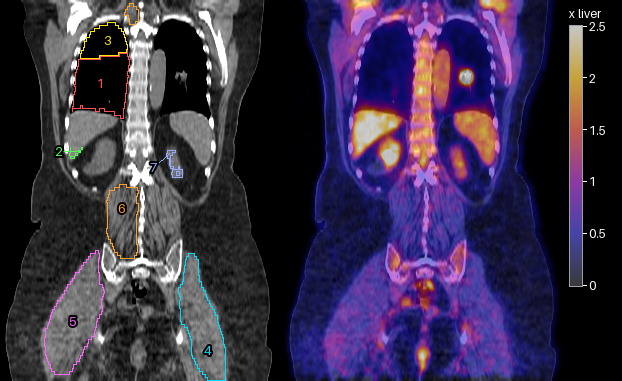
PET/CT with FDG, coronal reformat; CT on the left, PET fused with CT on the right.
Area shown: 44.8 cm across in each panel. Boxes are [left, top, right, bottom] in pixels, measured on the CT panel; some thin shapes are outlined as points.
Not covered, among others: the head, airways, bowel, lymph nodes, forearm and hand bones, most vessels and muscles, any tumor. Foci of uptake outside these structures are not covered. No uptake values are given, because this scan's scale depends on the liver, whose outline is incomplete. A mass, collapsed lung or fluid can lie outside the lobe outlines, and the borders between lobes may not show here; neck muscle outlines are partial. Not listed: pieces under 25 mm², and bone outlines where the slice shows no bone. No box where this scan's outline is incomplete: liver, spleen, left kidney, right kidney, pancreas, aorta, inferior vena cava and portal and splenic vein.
The plane lies in the back part of the trunk.
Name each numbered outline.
1: right lower lobe
2: liver (part)
3: right upper lobe
4: left gluteus maximus
5: right gluteus maximus
6: right deep back muscles
7: left kidney (part)
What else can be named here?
Left lower lobe: [161, 56, 209, 118] and [155, 44, 157, 49]
Left upper lobe: [155, 22, 206, 74]
Left deep back muscles: [144, 178, 179, 255] and [144, 3, 159, 24]
Left ilium: [166, 240, 182, 280]
Left ischium: [176, 331, 182, 343]
Right ilium: [101, 244, 115, 280]
Right ischium: [97, 334, 103, 343]
Sacrum: outline 140,250 142,250 143,259 148,259 149,262 162,262 163,265 166,265 168,280 161,280 152,264 137,261 136,264 130,264 129,268 125,268 121,280 114,283 112,278 114,277 113,272 116,265 119,262 132,262 133,259 139,259 and [132, 269, 149, 277]
Right humerus: [68, 0, 80, 5]
Left scapula: outline 205,3 208,3 209,18 214,33 220,34 220,40 223,44 226,66 225,83 221,83 221,62 212,31 207,22 203,18 199,18 200,9 203,8
Right scapula: [67, 0, 90, 36]
Vertebrae (parts of 17 levels): [139, 3, 142, 8] and [140, 12, 143, 21] and [125, 16, 128, 21] and [153, 16, 157, 24] and [133, 22, 148, 27] and [131, 28, 138, 36] and [144, 28, 150, 36] and [131, 44, 149, 58] and [131, 56, 147, 71] and [129, 72, 146, 83] and [129, 84, 146, 96] and [128, 97, 146, 111] and [127, 112, 148, 124] and [126, 125, 149, 140] and [126, 141, 150, 155] and [121, 159, 153, 183] and [150, 175, 153, 183] and [140, 187, 143, 205] and [139, 206, 143, 224] and [139, 225, 142, 230] and [138, 237, 141, 246]
Right ribs: [95, 16, 118, 24] and [125, 28, 129, 33] and [79, 34, 85, 43] and [130, 41, 132, 46] and [75, 47, 79, 55] and [72, 62, 76, 68] and [70, 75, 73, 83] and [69, 94, 72, 105] and [65, 116, 68, 130] and [65, 144, 67, 152] and [73, 169, 76, 177]
Left ribs: [164, 16, 190, 21] and [152, 28, 156, 33] and [196, 28, 203, 36] and [149, 41, 151, 46] and [204, 47, 208, 52] and [207, 59, 210, 68] and [207, 75, 210, 83] and [207, 94, 209, 105] and [210, 119, 213, 127] and [212, 141, 214, 152] and [205, 166, 209, 177]